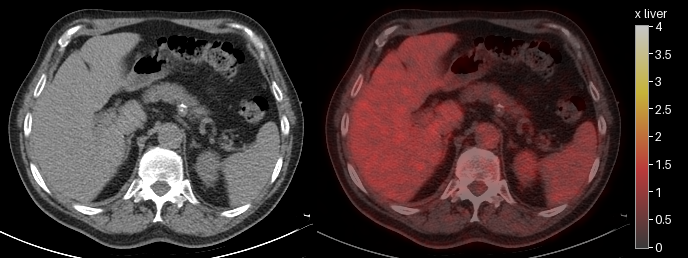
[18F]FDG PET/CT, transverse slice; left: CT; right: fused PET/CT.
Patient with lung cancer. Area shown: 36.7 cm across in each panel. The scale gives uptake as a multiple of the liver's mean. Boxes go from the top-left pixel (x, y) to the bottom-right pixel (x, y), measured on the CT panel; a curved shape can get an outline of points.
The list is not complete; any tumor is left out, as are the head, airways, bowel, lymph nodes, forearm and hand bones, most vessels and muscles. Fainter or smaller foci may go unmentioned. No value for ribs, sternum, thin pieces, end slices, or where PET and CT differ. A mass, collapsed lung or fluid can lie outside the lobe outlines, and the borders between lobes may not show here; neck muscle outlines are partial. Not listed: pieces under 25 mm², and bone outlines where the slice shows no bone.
The slice passes through the abdomen.
The left adrenal is at (190, 139) to (198, 147). The right adrenal is at (124, 134) to (133, 158). The left kidney is at (197, 152) to (219, 182), about 0.9 x liver. The liver is at (32, 33) to (146, 202), mean uptake on this slice 1.0 times the whole liver's mean. Pancreas (144, 83) to (198, 111): about 0.5 x liver. The spleen is at (222, 121) to (279, 206), about 0.8 x liver. Stomach with its contents, (125, 52) to (171, 89) and (197, 108) to (204, 114), about 0.4 x liver. Aorta, (157, 122) to (182, 148), about 0.8 x liver. The IVC is at (123, 120) to (142, 134). The portal or splenic vein is at (98, 108) to (115, 124) and (224, 144) to (233, 151). Left paraspinal muscles, (165, 207) to (221, 233), about 0.4 x liver. Right paraspinal muscles, (96, 203) to (152, 231), about 0.4 x liver. Vertebra (134, 148) to (184, 221): about 0.6 x liver. Right ribs: (34, 75) to (45, 96) and (24, 113) to (30, 134) and (31, 164) to (48, 192) and (123, 181) to (140, 198) and (74, 206) to (100, 214). The left ribs are at (273, 83) to (281, 100) and (281, 116) to (288, 133) and (272, 159) to (281, 181) and (181, 181) to (197, 203) and (222, 205) to (249, 216).